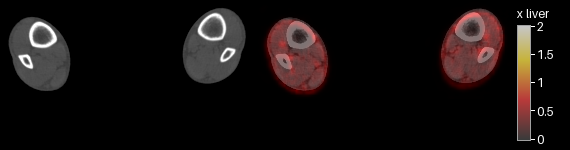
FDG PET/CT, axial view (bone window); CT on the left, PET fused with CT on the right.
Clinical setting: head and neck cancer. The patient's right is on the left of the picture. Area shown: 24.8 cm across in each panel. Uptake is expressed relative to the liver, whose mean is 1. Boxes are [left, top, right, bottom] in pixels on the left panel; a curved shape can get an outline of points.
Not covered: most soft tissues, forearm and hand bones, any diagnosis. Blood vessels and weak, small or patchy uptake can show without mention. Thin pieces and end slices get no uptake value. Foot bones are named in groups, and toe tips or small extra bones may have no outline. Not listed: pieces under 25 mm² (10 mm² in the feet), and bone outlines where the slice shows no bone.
The slice passes through the lower legs.
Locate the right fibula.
At [18, 53, 33, 69].
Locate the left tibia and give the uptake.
At [197, 12, 226, 41]; about 0.1 x liver.
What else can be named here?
Left fibula: [219, 47, 235, 62]
Right tibia: [28, 21, 56, 49]; about 0.1 x liver